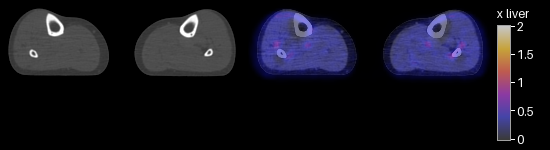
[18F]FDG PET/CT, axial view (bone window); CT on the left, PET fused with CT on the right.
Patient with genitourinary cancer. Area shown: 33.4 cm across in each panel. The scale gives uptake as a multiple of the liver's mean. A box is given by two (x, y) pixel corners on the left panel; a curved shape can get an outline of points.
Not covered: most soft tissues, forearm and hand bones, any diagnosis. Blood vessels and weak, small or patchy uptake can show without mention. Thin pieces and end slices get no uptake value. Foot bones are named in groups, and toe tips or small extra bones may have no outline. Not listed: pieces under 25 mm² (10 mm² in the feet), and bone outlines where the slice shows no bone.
Lower legs.
Outlined structures:
- Left fibula: (204, 48)-(212, 56)
- Right fibula: (29, 49)-(37, 57)
- Left tibia: (179, 14)-(198, 38); mean uptake 0.2 times the liver's
- Right tibia: (45, 13)-(64, 36); mean uptake 0.2 times the liver's